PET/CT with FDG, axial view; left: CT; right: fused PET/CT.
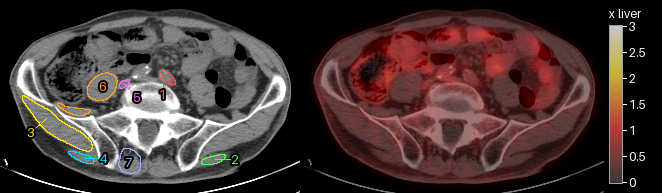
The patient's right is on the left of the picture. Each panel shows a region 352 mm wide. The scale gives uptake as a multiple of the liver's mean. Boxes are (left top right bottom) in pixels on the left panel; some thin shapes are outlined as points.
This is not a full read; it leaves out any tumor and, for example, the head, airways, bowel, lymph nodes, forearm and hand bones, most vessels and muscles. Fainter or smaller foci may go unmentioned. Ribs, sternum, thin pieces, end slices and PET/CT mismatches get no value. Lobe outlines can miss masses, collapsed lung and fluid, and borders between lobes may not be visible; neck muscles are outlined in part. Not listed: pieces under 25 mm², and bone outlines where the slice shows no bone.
The slice passes through the pelvis.
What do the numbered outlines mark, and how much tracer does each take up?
1: left common iliac artery
2: left gluteus maximus
3: right gluteus medius, mean uptake 0.4 times the liver's
4: right gluteus maximus
5: right iliac vein
6: right psoas and iliacus, mean uptake 0.4 times the liver's
7: right deep back muscles, mean uptake 0.3 times the liver's
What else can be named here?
Right common iliac artery: (132 65 149 77)
Left iliac vein: (142 74 155 80)
Left deep back muscles: (150 150 175 175); mean uptake 0.3 times the liver's
Left gluteus medius: outline 273,105 277,106 276,112 259,134 228,149 210,153 206,151 216,137 249,121; mean uptake 0.3 times the liver's
Left psoas: (187 76 213 106); mean uptake 0.3 times the liver's
Left iliacus: (211 111 242 121)
Left ilium: outline 277,75 285,87 280,101 213,135 200,150 194,165 187,170 181,170 177,156 183,143 193,137 206,121 229,124 248,116 263,100; mean uptake 0.2 times the liver's
Right ilium: outline 28,59 33,63 36,86 48,102 71,117 94,118 117,150 118,158 113,167 107,167 99,160 93,141 81,128 68,121 53,107 22,91 18,85 18,73; mean uptake 0.3 times the liver's
Sacrum: (97 105 201 153); mean uptake 0.5 times the liver's
Vertebra: (125 82 178 108); mean uptake 0.5 times the liver's